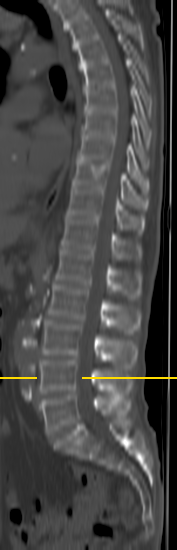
Sagittal CT along the spine; the yellow line, broken over the vertebra, marks the level of the next picture.
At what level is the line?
The line runs through the body of L4.
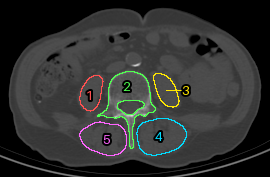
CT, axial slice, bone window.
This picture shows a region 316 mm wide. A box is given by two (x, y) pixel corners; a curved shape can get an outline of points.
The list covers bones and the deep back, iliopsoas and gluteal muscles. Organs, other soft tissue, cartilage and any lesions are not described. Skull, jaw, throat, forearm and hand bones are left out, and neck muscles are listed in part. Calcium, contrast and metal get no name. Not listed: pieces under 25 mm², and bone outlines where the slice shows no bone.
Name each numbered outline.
1: right psoas
2: L4 vertebra
3: left psoas
4: left deep back muscles
5: right deep back muscles